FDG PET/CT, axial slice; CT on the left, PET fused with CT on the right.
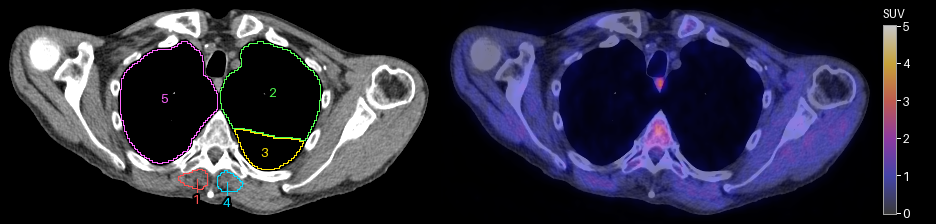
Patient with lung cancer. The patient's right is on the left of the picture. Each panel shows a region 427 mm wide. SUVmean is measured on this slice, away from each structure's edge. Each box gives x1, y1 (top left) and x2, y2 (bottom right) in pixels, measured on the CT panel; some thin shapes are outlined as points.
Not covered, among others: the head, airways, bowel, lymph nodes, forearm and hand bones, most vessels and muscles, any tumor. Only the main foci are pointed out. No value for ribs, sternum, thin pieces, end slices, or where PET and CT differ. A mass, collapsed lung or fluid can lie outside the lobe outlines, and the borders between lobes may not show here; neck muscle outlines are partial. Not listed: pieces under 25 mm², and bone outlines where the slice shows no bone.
Chest.
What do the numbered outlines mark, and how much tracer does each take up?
1: right deep back muscles, SUVmean 0.6
2: left upper lobe, SUVmean 0.2
3: left lower lobe, SUVmean 0.3
4: left deep back muscles, SUVmean 0.8
5: right upper lobe, SUVmean 0.3
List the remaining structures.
Left clavicle: x1=237 y1=15 x2=266 y2=36; SUVmean 1.2
Right clavicle: x1=152 y1=12 x2=200 y2=36; SUVmean 0.4
Left humerus: x1=365 y1=64 x2=414 y2=110; SUVmean 0.4
Right humerus: x1=28 y1=37 x2=60 y2=70; SUVmean 0.3
Left scapula: outline 359,97 375,112 373,121 356,138 343,142 310,181 285,189 285,183 299,184 329,158; SUVmean 1.0
Right scapula: outline 82,43 91,47 92,63 79,102 81,115 95,138 123,165 113,162 111,156 92,139 63,95 66,83 55,78 57,68 65,59 78,56; SUVmean 0.7
Vertebrae (parts of two levels): x1=198 y1=113 x2=233 y2=148 and x1=181 y1=149 x2=245 y2=177 and x1=208 y1=187 x2=213 y2=197; SUVmean 1.8
Right ribs: x1=158 y1=36 x2=177 y2=46 and x1=124 y1=53 x2=140 y2=65 and x1=111 y1=81 x2=119 y2=95 and x1=112 y1=112 x2=120 y2=129 and x1=171 y1=141 x2=199 y2=167 and x1=127 y1=152 x2=162 y2=169
Left ribs: x1=266 y1=29 x2=287 y2=46 and x1=306 y1=58 x2=320 y2=72 and x1=321 y1=90 x2=328 y2=108 and x1=304 y1=130 x2=319 y2=149 and outline 233,144 239,154 254,168 265,172 290,174 276,180 258,179 248,174 232,153